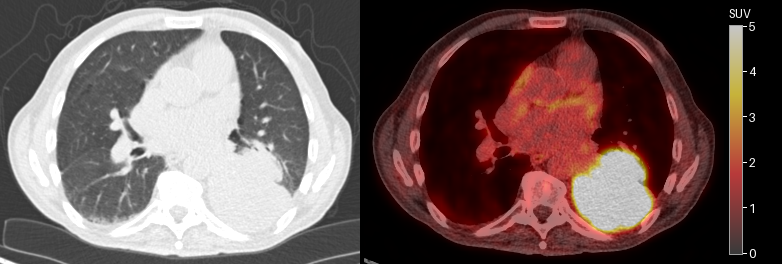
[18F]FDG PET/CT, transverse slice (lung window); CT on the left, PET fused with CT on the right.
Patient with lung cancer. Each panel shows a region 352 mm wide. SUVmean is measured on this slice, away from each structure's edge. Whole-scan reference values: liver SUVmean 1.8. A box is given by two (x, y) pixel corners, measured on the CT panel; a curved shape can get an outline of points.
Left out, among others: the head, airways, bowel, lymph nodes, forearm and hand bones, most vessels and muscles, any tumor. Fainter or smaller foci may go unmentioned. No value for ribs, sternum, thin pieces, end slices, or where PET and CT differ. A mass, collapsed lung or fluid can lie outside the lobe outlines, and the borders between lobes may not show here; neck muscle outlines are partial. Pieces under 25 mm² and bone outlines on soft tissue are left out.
Thoracic level.
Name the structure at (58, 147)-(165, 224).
Lower lobe of the right lung, mean SUV 0.6, well below the liver.
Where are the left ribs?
At (254, 33)-(287, 62) and (303, 96)-(313, 119) and (309, 140)-(316, 161) and (300, 174)-(310, 192) and outline (202, 204) (221, 223) (245, 238) (235, 239) (213, 231) (198, 213) and (274, 210)-(294, 233).
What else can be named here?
Aorta: (160, 67)-(199, 104) and (183, 156)-(210, 178); mean SUV 1.6, similar to the liver
Vertebrae (parts of three levels): outline (177, 173) (198, 183) (201, 192) (198, 197) (197, 186) (185, 183) (181, 191) (184, 194) (182, 203) (174, 203) (168, 209) (172, 220) (156, 223) (165, 209) (158, 183) (167, 174) and (184, 203)-(199, 221) and (167, 220)-(197, 236) and (176, 242)-(181, 247)
Left paraspinal muscles: (185, 230)-(222, 249); mean SUV 0.7
Upper lobe of the left lung: (220, 30)-(308, 192); mean SUV 0.5, well below the liver
Middle lobe of the right lung: (57, 73)-(144, 164); mean SUV 0.5, well below the liver
Right scapula: (29, 150)-(48, 185)
Right paraspinal muscles: (138, 228)-(171, 247); mean SUV 0.7
Left atrium: (158, 111)-(219, 149); mean SUV 1.5, below the liver
Upper lobe of the right lung: (66, 28)-(202, 96); mean SUV 0.5, well below the liver
Right ventricular outflow tract where it becomes the main pulmonary artery: (195, 45)-(231, 89); mean SUV 1.4, below the liver
Sternum: (165, 17)-(202, 27)
Right ribs: (74, 39)-(102, 67) and (52, 93)-(64, 116) and (46, 131)-(54, 152) and (51, 165)-(59, 184) and outline (155, 200) (159, 209) (146, 226) (133, 232) (117, 235) (112, 233) (137, 218) and (65, 204)-(84, 227)
Left scapula: (312, 158)-(333, 191)
Increased uptake in the chest, left of the midline, next to a left rib and the upper lobe of the left lung covers (207, 147)-(289, 233) (peak above the display maximum of SUV 5).